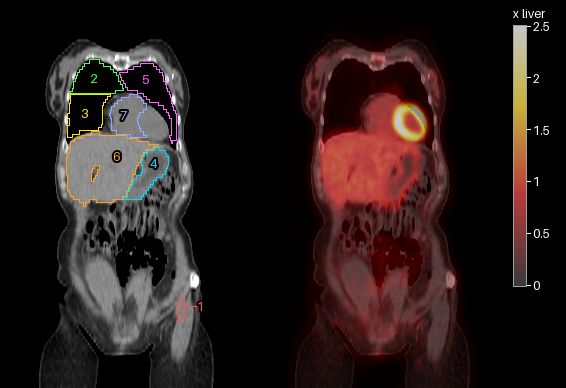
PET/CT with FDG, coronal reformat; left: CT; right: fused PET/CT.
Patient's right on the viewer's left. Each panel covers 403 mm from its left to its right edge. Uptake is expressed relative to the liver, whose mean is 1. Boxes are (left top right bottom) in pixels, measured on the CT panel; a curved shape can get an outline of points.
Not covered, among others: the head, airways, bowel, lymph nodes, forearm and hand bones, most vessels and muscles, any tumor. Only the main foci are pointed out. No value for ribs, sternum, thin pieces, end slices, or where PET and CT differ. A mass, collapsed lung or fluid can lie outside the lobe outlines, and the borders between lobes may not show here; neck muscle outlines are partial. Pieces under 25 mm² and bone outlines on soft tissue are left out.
The plane lies in the front part of the trunk.
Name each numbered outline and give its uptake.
1: left iliopsoas
2: right upper lobe, mean uptake 0.2 times the liver's
3: right middle lobe, mean uptake 0.2 times the liver's
4: stomach, mean uptake 0.6 times the liver's
5: left upper lobe, mean uptake 0.2 times the liver's
6: liver, mean uptake on this slice 0.9 times the whole liver's mean
7: right ventricle, mean uptake 0.7 times the liver's
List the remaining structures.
Left lower lobe: (172 141 175 146)
Myocardium: outline 144,110 156,110 157,113 161,113 167,122 167,134 162,140 152,140 141,130 138,119 140,113 143,113; peak above 2.5 times the liver's mean, the top of the scale
Left ventricle: (144 113 165 137); mean uptake 1.0 times the liver's
Left ilium: (190 272 198 287)
Sternum: (112 56 129 71)
Right ribs: (86 53 92 58) and (73 72 75 80) and (67 94 69 99) and (64 116 66 124) and (63 141 66 152)
Left ribs: (150 56 155 62) and (165 75 168 83) and (172 97 174 102) and (177 116 179 124) and (177 141 181 149)